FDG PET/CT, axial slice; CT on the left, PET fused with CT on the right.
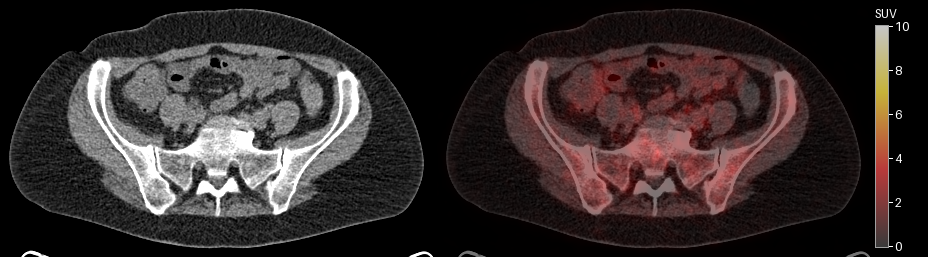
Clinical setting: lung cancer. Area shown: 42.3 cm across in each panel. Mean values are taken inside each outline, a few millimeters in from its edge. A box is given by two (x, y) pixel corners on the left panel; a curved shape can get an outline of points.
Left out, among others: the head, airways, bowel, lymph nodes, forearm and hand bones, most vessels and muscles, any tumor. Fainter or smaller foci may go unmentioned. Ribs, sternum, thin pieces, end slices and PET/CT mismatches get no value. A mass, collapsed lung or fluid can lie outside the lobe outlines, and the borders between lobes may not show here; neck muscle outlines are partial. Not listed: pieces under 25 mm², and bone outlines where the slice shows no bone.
Pelvis.
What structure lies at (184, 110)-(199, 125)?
Right iliac vein.
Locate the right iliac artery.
At (187, 99)-(197, 109).
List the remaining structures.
Right iliacus muscle: outline (107, 98) (122, 121) (138, 128) (140, 132) (152, 135) (155, 140) (136, 143) (120, 134) (108, 115); mean SUV 0.8
Left iliacus muscle: outline (336, 92) (337, 117) (329, 131) (312, 143) (301, 146) (291, 144) (291, 139) (327, 120); mean SUV 0.7
Sacrum: (156, 127)-(281, 191) and outline (228, 179) (235, 182) (238, 191) (225, 192) (218, 201) (218, 208) (215, 195) (210, 192) (197, 194) (197, 187) (202, 181) (220, 190); mean SUV 1.7
Right gluteus medius: outline (73, 99) (81, 104) (104, 140) (129, 165) (135, 178) (133, 183) (119, 177) (77, 146) (67, 118) (68, 104); mean SUV 0.8
Left gluteus medius: outline (364, 101) (369, 108) (369, 123) (357, 151) (317, 181) (302, 186) (305, 172) (347, 131); mean SUV 0.7
Left iliac artery: (255, 108)-(267, 118)
Right gluteus maximus: (99, 173)-(138, 204); mean SUV 0.8
Left iliac bone: outline (341, 70) (352, 73) (357, 81) (357, 114) (306, 165) (296, 181) (287, 208) (274, 214) (273, 205) (268, 201) (268, 181) (273, 181) (281, 172) (285, 148) (293, 150) (315, 144) (330, 131) (338, 117) (336, 75); mean SUV 1.7
Right iliac bone: outline (100, 59) (110, 62) (104, 87) (104, 104) (110, 121) (131, 144) (140, 147) (152, 145) (155, 169) (175, 198) (161, 214) (154, 214) (147, 208) (133, 168) (91, 109) (88, 76); mean SUV 1.6
Right psoas muscle: (159, 96)-(186, 126); mean SUV 0.9
Left iliac vein: (239, 113)-(266, 129); mean SUV 1.4
Left gluteus maximus: (297, 192)-(312, 200)
Right gluteus minimus: (85, 101)-(90, 114)
Left paraspinal muscles: (224, 195)-(263, 217); mean SUV 0.8
Right paraspinal muscles: (179, 195)-(212, 215); mean SUV 0.8
Left psoas muscle: (268, 101)-(298, 132); mean SUV 1.0